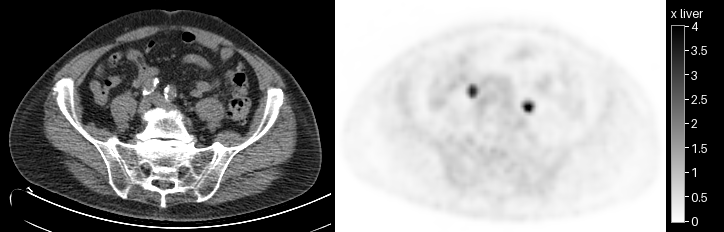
FDG PET/CT, axial view; left: CT; right: PET, darker meaning more uptake.
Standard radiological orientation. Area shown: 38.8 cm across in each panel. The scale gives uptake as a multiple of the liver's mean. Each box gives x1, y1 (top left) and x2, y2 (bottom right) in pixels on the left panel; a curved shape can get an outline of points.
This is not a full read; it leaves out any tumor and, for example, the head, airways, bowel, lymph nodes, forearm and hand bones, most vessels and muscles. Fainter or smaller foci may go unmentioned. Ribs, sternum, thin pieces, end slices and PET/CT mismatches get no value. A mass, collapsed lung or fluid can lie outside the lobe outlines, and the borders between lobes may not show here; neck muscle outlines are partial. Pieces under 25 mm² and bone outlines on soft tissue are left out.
Pelvis.
Outlined structures:
Left common iliac artery: x1=164 y1=86 x2=176 y2=101
Right common iliac artery: x1=142 y1=79 x2=157 y2=94
Left common iliac vein: x1=152 y1=93 x2=172 y2=107
Right common iliac vein: x1=139 y1=98 x2=151 y2=113
Left deep back muscles: x1=169 y1=195 x2=190 y2=204
Right deep back muscles: x1=132 y1=188 x2=158 y2=203; mean uptake 0.4 times the liver's
Left gluteus maximus: x1=217 y1=170 x2=276 y2=201; mean uptake 0.2 times the liver's
Right gluteus maximus: x1=65 y1=161 x2=107 y2=192; mean uptake 0.3 times the liver's
Left gluteus medius: x1=226 y1=110 x2=293 y2=177; mean uptake 0.2 times the liver's
Right gluteus medius: outline 48,109 55,110 67,127 97,153 104,164 102,172 61,150 49,140 44,130 44,116; mean uptake 0.3 times the liver's
Left psoas: x1=195 y1=99 x2=223 y2=126; mean uptake 0.3 times the liver's
Left iliacus: outline 263,101 263,119 251,136 231,144 220,140 219,137 224,133 245,133
Right psoas: x1=111 y1=95 x2=135 y2=126; mean uptake 0.4 times the liver's
Right iliacus: x1=86 y1=126 x2=109 y2=138
Left ilium: outline 270,89 279,89 282,93 282,101 273,123 259,138 231,157 217,188 208,198 198,201 196,187 216,161 219,145 226,148 236,147 258,130 266,113; mean uptake 0.6 times the liver's
Right ilium: outline 62,79 70,79 72,82 73,111 81,127 96,140 111,140 111,150 129,181 124,198 110,184 107,165 101,153 61,111 54,87; mean uptake 0.7 times the liver's
Sacrum: x1=111 y1=139 x2=218 y2=204; mean uptake 0.6 times the liver's
Vertebra: x1=138 y1=108 x2=189 y2=142; mean uptake 0.6 times the liver's
There is increased uptake outside the named organs at x1=133 y1=85 x2=141 y2=96 (peak uptake 3.6 times the liver's mean). Uptake is also increased at x1=188 y1=102 x2=198 y2=111 (peak above 4 times the liver's mean, the top of the scale).